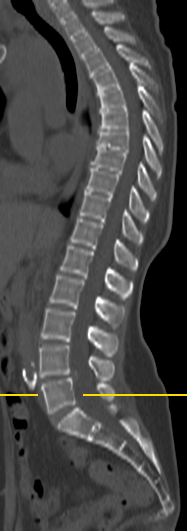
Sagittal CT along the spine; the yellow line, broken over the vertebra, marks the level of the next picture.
The slice is at L5.
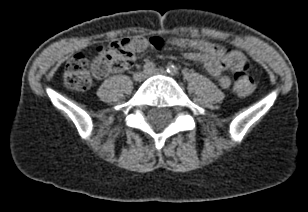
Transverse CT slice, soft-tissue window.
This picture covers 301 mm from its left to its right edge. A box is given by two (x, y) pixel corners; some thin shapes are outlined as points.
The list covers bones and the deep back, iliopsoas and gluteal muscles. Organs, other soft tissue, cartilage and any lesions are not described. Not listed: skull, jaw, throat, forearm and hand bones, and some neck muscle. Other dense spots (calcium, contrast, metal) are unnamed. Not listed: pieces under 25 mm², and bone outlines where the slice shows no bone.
The L5 vertebra is at (116, 76)-(202, 113) and outline (137, 116) (141, 116) (151, 132) (156, 134) (161, 134) (180, 117) (191, 128) (166, 136) (161, 147) (157, 147) (156, 139) (150, 133) (129, 125). The left ilium is at outline (276, 89) (270, 107) (248, 126) (239, 141) (232, 141) (229, 133) (232, 120). Right ilium at outline (45, 88) (53, 89) (88, 114) (91, 120) (88, 139) (80, 135) (71, 117) (52, 102). The left deep back muscles are at (168, 133)-(222, 169). The right deep back muscles are at (96, 125)-(153, 169). Left psoas: (185, 73)-(221, 104). The right psoas is at (97, 76)-(133, 102).